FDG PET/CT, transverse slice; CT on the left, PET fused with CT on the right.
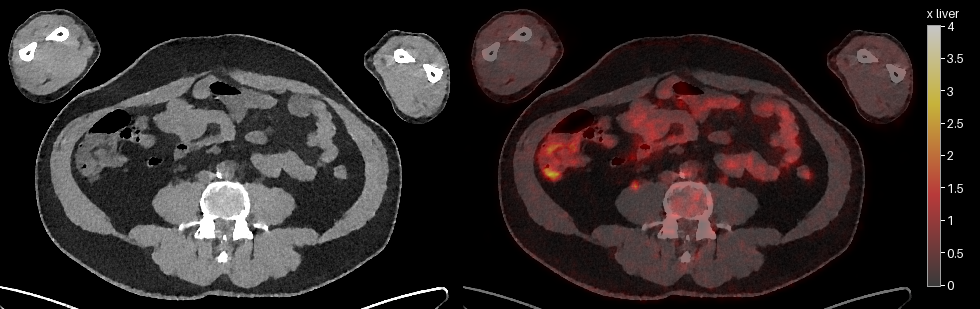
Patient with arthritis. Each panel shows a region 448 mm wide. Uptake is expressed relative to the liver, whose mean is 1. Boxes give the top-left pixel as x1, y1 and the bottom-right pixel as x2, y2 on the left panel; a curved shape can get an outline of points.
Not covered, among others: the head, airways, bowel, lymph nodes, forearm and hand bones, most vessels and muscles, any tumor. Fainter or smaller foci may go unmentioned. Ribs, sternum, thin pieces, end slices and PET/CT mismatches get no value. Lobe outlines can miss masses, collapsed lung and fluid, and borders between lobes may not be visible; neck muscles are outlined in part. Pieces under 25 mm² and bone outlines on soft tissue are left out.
The slice passes through the abdomen.
The aorta is at x1=216 y1=163 x2=233 y2=179, about 0.9 x liver. The IVC is at x1=197 y1=171 x2=213 y2=182. Left paraspinal muscles x1=233 y1=233 x2=295 y2=283: about 0.2 x liver. Right paraspinal muscles x1=155 y1=235 x2=218 y2=281: about 0.2 x liver. Left psoas muscle x1=248 y1=184 x2=291 y2=223: about 0.2 x liver. The right psoas muscle is at x1=156 y1=182 x2=200 y2=221, about 0.1 x liver. Vertebrae (parts of two levels), x1=179 y1=183 x2=251 y2=239 and x1=254 y1=224 x2=267 y2=231 and x1=205 y1=229 x2=213 y2=237 and x1=234 y1=230 x2=242 y2=239 and x1=219 y1=253 x2=224 y2=259, about 0.7 x liver.
There is increased uptake outside the named organs at x1=82 y1=169 x2=95 y2=178 (up to 2.9 x liver).